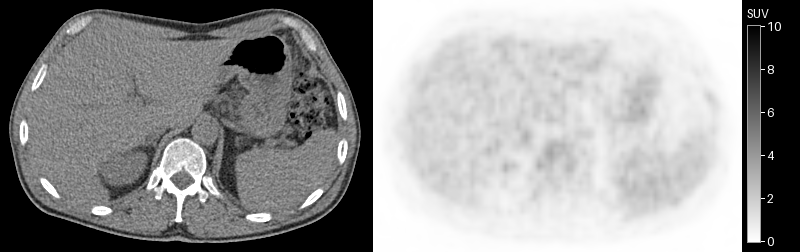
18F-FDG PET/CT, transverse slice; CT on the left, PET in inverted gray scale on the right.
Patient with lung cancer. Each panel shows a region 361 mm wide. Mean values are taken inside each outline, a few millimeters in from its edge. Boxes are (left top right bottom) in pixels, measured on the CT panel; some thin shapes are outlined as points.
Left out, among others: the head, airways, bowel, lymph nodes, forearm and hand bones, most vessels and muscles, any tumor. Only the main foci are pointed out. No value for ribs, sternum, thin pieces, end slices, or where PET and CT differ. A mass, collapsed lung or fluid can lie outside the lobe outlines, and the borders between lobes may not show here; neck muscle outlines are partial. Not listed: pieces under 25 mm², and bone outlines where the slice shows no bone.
Abdomen.
| Structure | Location | Uptake |
|---|---|---|
| right adrenal gland | (143 134 159 147) | - |
| right kidney | (101 151 146 185) | SUVmean 1.7, similar to the liver |
| liver | (29 24 239 202) | SUVmean 1.6 |
| spleen | (237 129 336 208) | SUVmean 2.0, above the liver |
| stomach | (218 34 291 136) | SUVmean 1.6, similar to the liver |
| aorta | (192 118 217 143) | SUVmean 1.5, similar to the liver |
| inferior vena cava | (151 118 173 134) | - |
| portal and splenic vein | (134 97 140 102) | - |
| left deep back muscles | (186 200 243 233) | SUVmean 0.5 |
| right deep back muscles | (114 195 174 227) | SUVmean 0.7 |
| vertebra | (155 138 206 220) | SUVmean 2.4 |
| right ribs | (32 64 46 88) and (20 120 26 142) and (148 171 159 188) and (41 178 57 196) and (92 208 109 214) | - |
| left ribs | (338 92 345 117) and (338 138 347 160) and (203 176 220 196) and (301 189 322 207) and (247 214 271 220) | - |